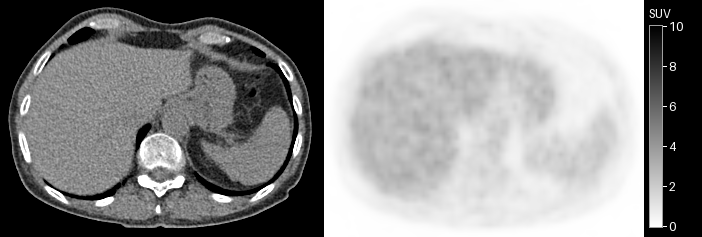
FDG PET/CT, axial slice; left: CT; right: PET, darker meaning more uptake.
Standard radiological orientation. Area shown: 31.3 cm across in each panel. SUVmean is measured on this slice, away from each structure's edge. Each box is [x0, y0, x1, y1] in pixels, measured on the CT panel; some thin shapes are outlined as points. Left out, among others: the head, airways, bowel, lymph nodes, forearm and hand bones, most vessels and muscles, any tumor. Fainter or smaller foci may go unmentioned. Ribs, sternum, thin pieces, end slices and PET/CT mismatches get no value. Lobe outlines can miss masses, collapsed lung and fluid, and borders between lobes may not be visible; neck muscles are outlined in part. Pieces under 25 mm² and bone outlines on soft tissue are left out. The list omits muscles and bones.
Level of the lung bases and upper abdomen.
| Structure | Location | Uptake |
|---|---|---|
| liver | [27, 41, 191, 193] | SUVmean about 2.6 |
| left lower lobe | [198, 178, 245, 193] and [277, 148, 291, 175] and [283, 76, 290, 95] and [295, 124, 297, 135] | - |
| right lower lobe | [90, 188, 114, 198] and [138, 127, 148, 141] | - |
| right middle lobe | [69, 28, 89, 43] | - |
| spleen | [203, 107, 290, 184] | SUVmean about 1.8, below the liver |
| stomach | [183, 65, 236, 130] | SUVmean about 2.2, below the liver |
| aorta | [161, 108, 188, 135] | SUVmean about 1.9, below the liver |
| inferior vena cava | [130, 111, 149, 123] | - |